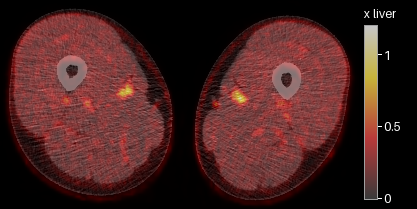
PET/CT with FDG, axial view; fused image.
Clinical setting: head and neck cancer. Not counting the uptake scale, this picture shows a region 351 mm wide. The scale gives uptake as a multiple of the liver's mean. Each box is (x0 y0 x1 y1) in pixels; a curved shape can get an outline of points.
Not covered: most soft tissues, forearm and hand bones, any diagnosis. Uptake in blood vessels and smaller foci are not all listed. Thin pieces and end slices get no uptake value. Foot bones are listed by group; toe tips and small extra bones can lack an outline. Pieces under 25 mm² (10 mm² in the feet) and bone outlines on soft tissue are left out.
The slice passes through the thighs.
Structures:
Left femur: (272 62 301 99); mean uptake 0.1 times the liver's
Right femur: (56 55 86 90); mean uptake 0.1 times the liver's